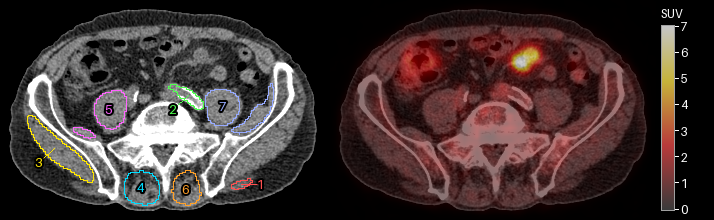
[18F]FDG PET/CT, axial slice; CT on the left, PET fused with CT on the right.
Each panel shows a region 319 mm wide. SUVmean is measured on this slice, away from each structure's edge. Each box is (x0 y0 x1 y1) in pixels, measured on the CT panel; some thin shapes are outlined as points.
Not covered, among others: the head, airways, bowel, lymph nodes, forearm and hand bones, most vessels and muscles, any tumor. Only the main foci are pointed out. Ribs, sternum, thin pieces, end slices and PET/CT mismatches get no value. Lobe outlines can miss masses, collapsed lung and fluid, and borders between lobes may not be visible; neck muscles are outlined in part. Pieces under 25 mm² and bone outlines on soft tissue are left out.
The slice passes through the pelvis.
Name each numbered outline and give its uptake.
1: left gluteus maximus
2: left iliac artery, SUVmean 1.3
3: right gluteus medius, SUVmean 0.7
4: right deep back muscles, SUVmean 0.6
5: right psoas and iliacus, SUVmean 0.9
6: left deep back muscles, SUVmean 0.6
7: left psoas and iliacus, SUVmean 0.9
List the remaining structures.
Right iliac artery: (125 86 138 102)
Left iliac vein: (161 90 179 101)
Right iliac vein: (128 95 147 106)
Right gluteus maximus: (70 183 93 194)
Left gluteus medius: outline 297,93 303,96 303,114 289,142 272,160 255,171 233,175 234,163 281,122 290,111; SUVmean 0.7
Left ilium: outline 277,61 292,69 292,102 266,131 236,153 224,173 223,188 210,197 205,194 202,173 227,133 249,135 270,114 274,100 273,69; SUVmean 1.0
Right ilium: outline 40,73 49,76 53,111 59,122 77,138 98,141 103,147 119,178 115,199 99,191 99,180 87,158 31,109 28,86; SUVmean 0.9
Sacrum: (108 130 219 185); SUVmean 1.1
Vertebra: (133 103 193 132); SUVmean 1.3
There is increased uptake outside the named organs at (182 50 207 70) (peak above SUV 7, the top of the scale).